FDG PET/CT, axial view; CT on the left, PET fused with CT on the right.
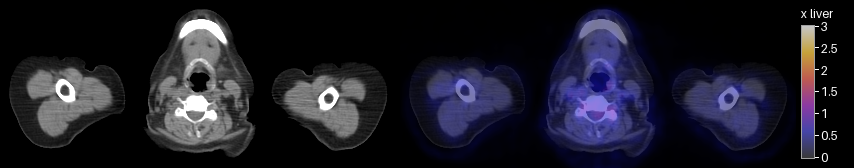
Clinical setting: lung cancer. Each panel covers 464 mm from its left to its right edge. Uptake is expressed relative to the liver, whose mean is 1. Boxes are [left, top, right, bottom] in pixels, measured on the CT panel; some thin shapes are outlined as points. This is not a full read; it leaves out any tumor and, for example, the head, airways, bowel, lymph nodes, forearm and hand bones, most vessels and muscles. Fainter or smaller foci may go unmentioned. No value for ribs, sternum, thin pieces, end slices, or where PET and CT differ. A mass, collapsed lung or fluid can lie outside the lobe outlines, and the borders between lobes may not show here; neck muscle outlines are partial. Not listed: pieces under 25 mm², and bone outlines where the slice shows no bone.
Level of the middle cervical spine.
Outlined structures:
- Left humerus: [319, 87, 337, 109]; about 0.4 x liver
- Right humerus: [56, 79, 74, 102]; about 0.4 x liver
- Cervical vertebrae (parts of two levels): [190, 96, 201, 101] and [175, 97, 216, 122] and [196, 130, 199, 136]